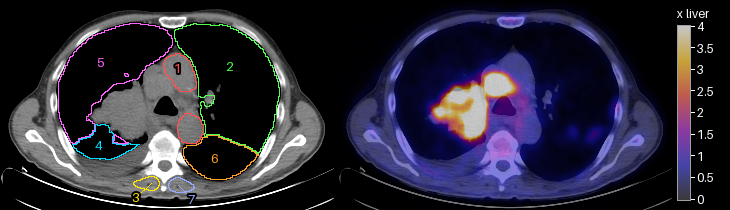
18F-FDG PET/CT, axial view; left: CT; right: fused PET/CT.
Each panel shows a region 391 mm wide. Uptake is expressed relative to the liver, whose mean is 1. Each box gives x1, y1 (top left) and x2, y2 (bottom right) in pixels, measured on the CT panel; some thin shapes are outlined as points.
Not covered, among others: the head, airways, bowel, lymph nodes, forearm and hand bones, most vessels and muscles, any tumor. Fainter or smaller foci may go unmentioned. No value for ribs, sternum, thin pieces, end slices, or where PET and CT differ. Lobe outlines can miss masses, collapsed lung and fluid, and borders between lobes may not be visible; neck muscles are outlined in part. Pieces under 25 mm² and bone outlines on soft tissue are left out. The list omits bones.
The slice passes through the chest.
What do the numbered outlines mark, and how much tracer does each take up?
1: aorta, about 0.8 x liver
2: upper lobe of the left lung, about 0.2 x liver
3: right paraspinal muscles, about 0.6 x liver
4: lower lobe of the right lung
5: upper lobe of the right lung, about 0.3 x liver
6: lower lobe of the left lung, about 0.2 x liver
7: left paraspinal muscles, about 0.6 x liver
Increased uptake in the chest, right of the midline, next to the upper lobe of the right lung and the aorta covers x1=91 y1=70 x2=188 y2=143 (peak above the display maximum of 4 x liver).